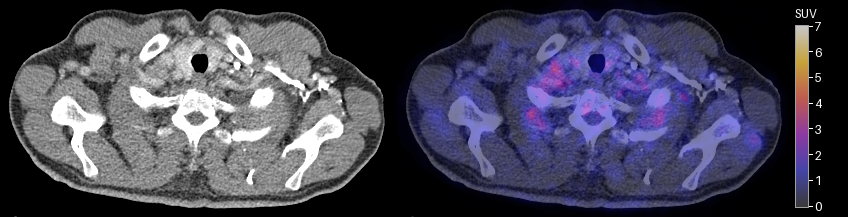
PET/CT with FDG, axial view; left: CT; right: fused PET/CT.
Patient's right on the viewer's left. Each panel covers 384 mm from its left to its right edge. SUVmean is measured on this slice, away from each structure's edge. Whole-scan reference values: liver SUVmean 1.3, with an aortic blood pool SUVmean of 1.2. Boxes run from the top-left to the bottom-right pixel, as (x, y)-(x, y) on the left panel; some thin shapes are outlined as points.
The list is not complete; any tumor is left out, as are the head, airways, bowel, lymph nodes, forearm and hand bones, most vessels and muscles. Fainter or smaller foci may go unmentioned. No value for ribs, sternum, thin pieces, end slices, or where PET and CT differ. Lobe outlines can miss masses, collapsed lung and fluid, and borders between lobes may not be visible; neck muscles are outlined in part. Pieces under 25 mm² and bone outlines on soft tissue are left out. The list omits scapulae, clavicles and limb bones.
The slice passes through the thoracic inlet.
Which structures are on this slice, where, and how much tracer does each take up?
Left deep back muscles, (199, 134)-(225, 164), SUVmean about 0.7. Right deep back muscles (158, 130)-(186, 161): SUVmean about 0.7. The vertebrae (parts of two levels) are at (171, 93)-(218, 148) and (157, 129)-(170, 134) and (216, 130)-(230, 141), SUVmean about 1.7. The right rib is at (132, 87)-(180, 109). Left ribs: (252, 88)-(272, 107) and (215, 99)-(233, 111) and (231, 128)-(268, 140).
Focal uptake in the lower neck, right of the midline, at (154, 62)-(165, 85): peak SUV 3.4 in this picture. Focal uptake in the lower neck, right of the midline, at (131, 110)-(137, 118): peak SUV 3.4 in this picture.